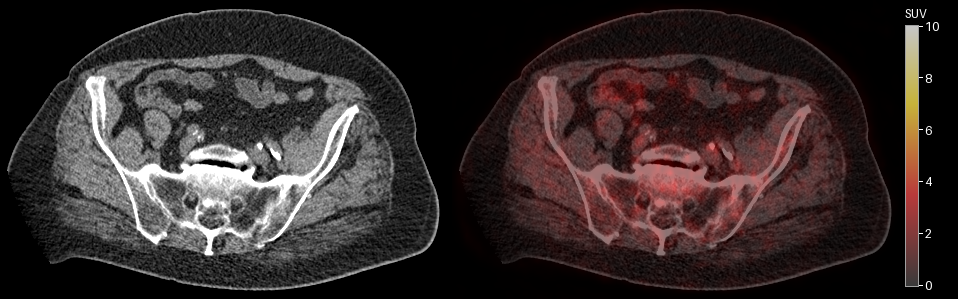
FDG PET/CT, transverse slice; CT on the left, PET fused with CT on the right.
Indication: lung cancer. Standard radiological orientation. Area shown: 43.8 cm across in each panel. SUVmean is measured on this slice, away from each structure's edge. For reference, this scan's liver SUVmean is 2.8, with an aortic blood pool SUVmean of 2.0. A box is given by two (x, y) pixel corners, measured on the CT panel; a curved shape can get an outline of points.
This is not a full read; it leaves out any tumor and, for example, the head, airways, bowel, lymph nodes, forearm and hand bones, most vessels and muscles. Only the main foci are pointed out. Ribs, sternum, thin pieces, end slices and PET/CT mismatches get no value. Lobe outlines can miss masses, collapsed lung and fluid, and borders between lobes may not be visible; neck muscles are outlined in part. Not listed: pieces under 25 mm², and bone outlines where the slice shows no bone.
The slice passes through the pelvis.
[{"structure": "left iliac artery", "location": "(269, 144)-(282, 158)"}, {"structure": "right iliac artery", "location": "(186, 124)-(197, 135)"}, {"structure": "left iliac vein", "location": "(249, 148)-(270, 166)"}, {"structure": "right iliac vein", "location": "(178, 136)-(194, 155)"}, {"structure": "left deep back muscles", "location": "(218, 236)-(245, 253)", "uptake": "SUVmean 0.6"}, {"structure": "right deep back muscles", "location": "(172, 228)-(203, 250)", "uptake": "SUVmean 1.0"}, {"structure": "left gluteus maximus", "location": "(272, 214)-(374, 260)", "uptake": "SUVmean 0.6"}, {"structure": "right gluteus maximus", "location": "(55, 197)-(134, 246)", "uptake": "SUVmean 0.8"}, {"structure": "left gluteus medius", "location": "(295, 137)-(387, 224)", "uptake": "SUVmean 0.8"}, {"structure": "right gluteus medius", "location": "(54, 107)-(126, 207)", "uptake": "SUVmean 1.1"}, {"structure": "left gluteus minimus", "location": "(334, 117)-(368, 172)", "uptake": "SUVmean 0.8"}, {"structure": "right gluteus minimus", "location": "(81, 94)-(91, 129)"}, {"structure": "left iliopsoas", "location": "(281, 102)-(347, 173)", "uptake": "SUVmean 1.0"}, {"structure": "right iliopsoas", "location": "(104, 93)-(170, 166)", "uptake": "SUVmean 0.9"}, {"structure": "left ilium", "location": "outline (354, 105) (357, 112) (348, 124) (331, 169) (310, 188) (287, 227) (273, 240) (258, 246) (258, 242) (263, 240) (264, 216) (283, 190) (283, 177) (308, 173) (318, 163) (332, 127)", "uptake": "SUVmean 1.5"}, {"structure": "right ilium", "location": "outline (91, 76) (105, 79) (103, 135) (106, 141) (131, 170) (145, 167) (143, 178) (165, 225) (165, 236) (157, 243) (137, 229) (126, 185) (95, 136) (92, 99) (86, 87)", "uptake": "SUVmean 1.4"}, {"structure": "sacrum", "location": "(144, 164)-(283, 255)", "uptake": "SUVmean 1.6"}, {"structure": "vertebra", "location": "(191, 145)-(245, 161)", "uptake": "SUVmean 1.4"}]